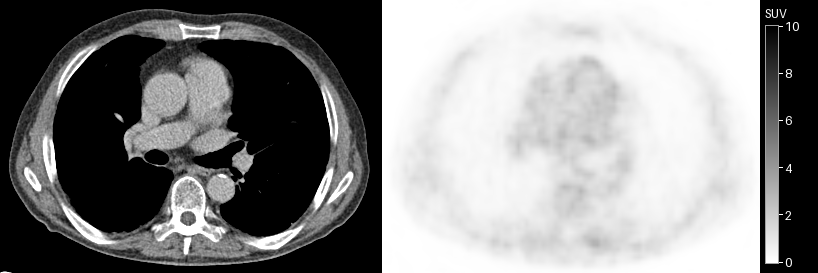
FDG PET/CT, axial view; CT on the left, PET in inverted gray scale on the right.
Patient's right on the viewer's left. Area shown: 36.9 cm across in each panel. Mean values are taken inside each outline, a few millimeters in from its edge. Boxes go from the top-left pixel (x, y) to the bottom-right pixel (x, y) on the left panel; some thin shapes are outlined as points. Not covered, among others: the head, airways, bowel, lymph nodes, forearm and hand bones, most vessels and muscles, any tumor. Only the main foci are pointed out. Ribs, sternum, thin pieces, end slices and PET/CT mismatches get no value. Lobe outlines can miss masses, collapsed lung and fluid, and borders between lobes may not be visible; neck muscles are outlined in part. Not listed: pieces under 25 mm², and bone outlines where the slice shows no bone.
The slice passes through the chest.
Structures:
- Lower lobe of the left lung: (221, 159) to (324, 235); mean SUV 0.5
- Lower lobe of the right lung: (68, 162) to (172, 232); mean SUV 0.5
- Upper lobe of the left lung: (201, 41) to (329, 164); mean SUV 0.3
- Upper lobe of the right lung: (53, 36) to (163, 192); mean SUV 0.4
- Aorta: (144, 73) to (186, 115) and (207, 175) to (235, 203); mean SUV 1.6
- Pulmonary artery: outline (201, 59) (217, 62) (223, 68) (226, 98) (199, 120) (194, 132) (178, 146) (139, 149) (135, 139) (142, 131) (188, 117) (190, 88) (187, 74) and (239, 155) to (252, 170); mean SUV 1.8
- Left paraspinal muscles: (191, 236) to (235, 254)
- Right paraspinal muscles: (141, 235) to (181, 254); mean SUV 1.6
- Left scapula: (329, 173) to (352, 201)
- Right scapula: (25, 169) to (40, 190)
- Sternum: (179, 24) to (219, 38)
- Vertebrae (parts of two levels): (155, 176) to (221, 241) and (184, 238) to (190, 252); mean SUV 1.8
- Right ribs: outline (85, 50) (92, 50) (80, 66) (73, 71) (63, 90) (58, 94) (62, 74) (76, 56) and (44, 138) to (55, 181) and outline (64, 207) (100, 231) (104, 239) (113, 241) (98, 243) (85, 237) (68, 218)
- Left ribs: (322, 88) to (337, 143) and (315, 170) to (331, 209) and (207, 209) to (213, 217) and (218, 226) to (225, 232) and outline (299, 227) (300, 229) (289, 240) (278, 247) (259, 247) (248, 243) (281, 235)
A focus of increased uptake lies at the edge of the left paraspinal muscles, at (207, 239) to (217, 246); SUV up to 3.0 here. Uptake next to a vertebra can come from degenerative change or muscle, though infection, inflammation or a tumor can look alike.